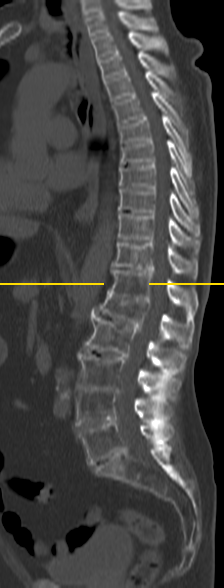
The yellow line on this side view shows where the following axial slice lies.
The line runs through the body of T12.
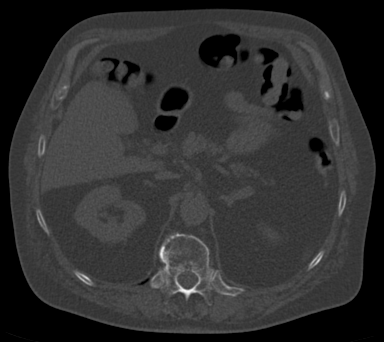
CT, axial slice, bone window.
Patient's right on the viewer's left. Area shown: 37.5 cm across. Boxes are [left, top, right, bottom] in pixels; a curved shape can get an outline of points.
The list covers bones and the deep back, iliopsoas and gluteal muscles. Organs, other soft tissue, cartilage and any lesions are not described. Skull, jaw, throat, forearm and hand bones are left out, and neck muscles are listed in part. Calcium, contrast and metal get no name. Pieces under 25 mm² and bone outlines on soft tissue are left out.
Structures:
T12: [159, 233, 212, 302]
Left rib 9: [329, 120, 338, 143]
Left rib 10: [339, 190, 345, 215]
Left rib 11: [309, 250, 323, 268]
Left rib 12: [213, 273, 244, 296]
Right rib 8: [52, 86, 66, 105]
Right rib 9: [38, 135, 44, 155]
Right rib 10: [36, 209, 47, 232]
Right rib 11: [73, 270, 92, 285]
Right rib 12: [150, 271, 163, 287]
Left paraspinal muscles: [193, 298, 261, 319]
Right paraspinal muscles: [113, 292, 181, 316]